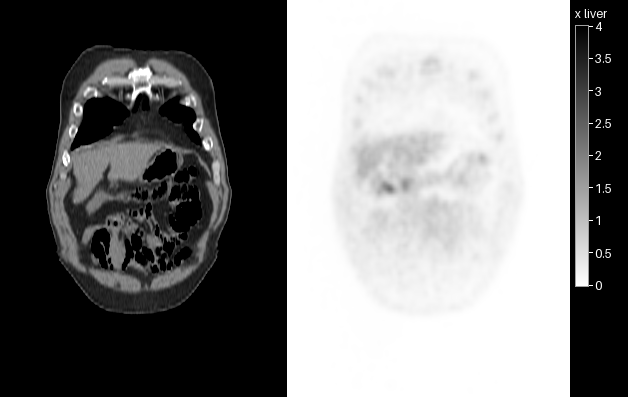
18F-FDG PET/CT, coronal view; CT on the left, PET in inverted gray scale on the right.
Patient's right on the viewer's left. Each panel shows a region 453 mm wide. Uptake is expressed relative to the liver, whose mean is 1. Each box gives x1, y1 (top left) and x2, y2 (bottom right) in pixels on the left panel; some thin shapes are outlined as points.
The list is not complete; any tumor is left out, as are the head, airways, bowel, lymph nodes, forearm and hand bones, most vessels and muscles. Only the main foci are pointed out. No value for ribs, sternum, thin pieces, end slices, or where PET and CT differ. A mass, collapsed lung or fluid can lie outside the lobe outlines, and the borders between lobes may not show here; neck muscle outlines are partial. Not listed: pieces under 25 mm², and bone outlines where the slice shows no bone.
The plane lies in the front part of the trunk.
Liver x1=72 y1=141 x2=164 y2=202: here 0.8 times the whole liver's mean. The right middle lobe is at x1=72 y1=103 x2=128 y2=146, mean uptake 0.2 times the liver's. Left upper lobe at outline 175,97 180,106 189,106 192,109 195,116 192,127 195,133 198,134 201,143 196,143 190,137 188,131 185,130 184,121 174,121 165,112 159,112 163,103 168,103 169,100 174,100. Right upper lobe: x1=89 y1=97 x2=114 y2=102 and x1=136 y1=94 x2=139 y2=102. The stomach is at x1=137 y1=147 x2=182 y2=183, mean uptake 0.4 times the liver's. The sternum is at x1=131 y1=66 x2=151 y2=99. The right ribs are at x1=84 y1=88 x2=95 y2=96 and x1=74 y1=103 x2=82 y2=115 and x1=69 y1=125 x2=76 y2=137 and x1=63 y1=150 x2=68 y2=162. The left ribs are at x1=188 y1=97 x2=195 y2=105 and x1=194 y1=119 x2=202 y2=130 and x1=204 y1=138 x2=212 y2=146.